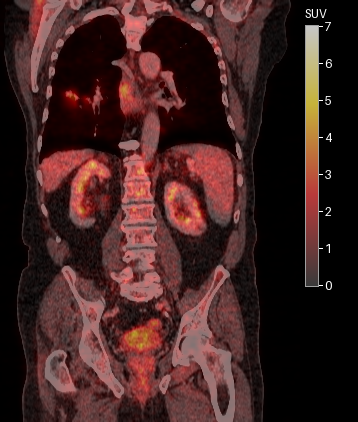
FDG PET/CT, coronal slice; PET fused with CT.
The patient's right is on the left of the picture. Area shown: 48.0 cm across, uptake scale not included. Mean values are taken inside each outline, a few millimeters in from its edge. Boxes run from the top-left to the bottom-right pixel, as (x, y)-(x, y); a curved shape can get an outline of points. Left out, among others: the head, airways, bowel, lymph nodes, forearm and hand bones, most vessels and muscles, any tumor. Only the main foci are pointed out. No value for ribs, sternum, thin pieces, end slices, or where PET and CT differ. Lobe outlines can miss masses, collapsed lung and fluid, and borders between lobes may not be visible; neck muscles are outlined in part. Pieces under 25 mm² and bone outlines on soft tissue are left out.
The plane lies in the back part of the trunk.
The left adrenal gland is at (163, 158)-(170, 172). Urinary bladder: (149, 332)-(156, 342). Left kidney, (164, 182)-(205, 235), SUVmean 2.1, similar to the liver. Right kidney, (70, 159)-(109, 226), SUVmean 2.4, above the liver. The liver is at (41, 150)-(92, 190), SUVmean 2.0. Left lower lobe (159, 71)-(236, 157): SUVmean 0.3, well below the liver. Right lower lobe, (39, 68)-(122, 160), SUVmean 0.5, well below the liver. The left upper lobe is at (141, 17)-(219, 74), SUVmean 0.4, well below the liver. The right upper lobe is at (55, 15)-(123, 76), SUVmean 0.4, well below the liver. The spleen is at (173, 144)-(233, 224), SUVmean 1.7, similar to the liver. Stomach: (173, 150)-(180, 155). Aorta, (141, 111)-(159, 162) and (139, 53)-(159, 78), SUVmean 1.3, below the liver. Left iliac vein at (162, 298)-(170, 310). Pulmonary artery: (162, 71)-(175, 89). Left gluteus medius (218, 279)-(240, 338): SUVmean 0.8. Right gluteus medius, (40, 272)-(72, 352), SUVmean 0.7. Left gluteus minimus, (208, 296)-(224, 342), SUVmean 0.7. Right gluteus minimus at (70, 306)-(81, 348). Left psoas (155, 208)-(179, 290): SUVmean 0.9. The left iliopsoas is at (178, 272)-(212, 310), SUVmean 0.8. Right psoas (103, 208)-(121, 269): SUVmean 0.7. The right iliacus is at (79, 279)-(99, 299), SUVmean 0.8. The left ilium and acetabulum are at outline (218, 264) (222, 264) (228, 275) (217, 287) (206, 311) (205, 323) (211, 335) (206, 338) (193, 337) (185, 342) (183, 352) (187, 356) (187, 363) (186, 365) (176, 365) (174, 367) (173, 349) (176, 346) (181, 319) (185, 311) (195, 306) (204, 297) (204, 294) (208, 292), SUVmean 1.1. Left inferior pubic (ischiopubic) ramus and ischium, (159, 375)-(170, 393), SUVmean 1.1. Right ilium, acetabulum and ischium, outline (66, 264) (74, 272) (76, 290) (86, 300) (91, 302) (99, 300) (101, 304) (97, 333) (109, 362) (109, 370) (123, 388) (119, 397) (116, 397) (109, 386) (99, 378) (95, 369) (88, 365) (80, 355) (79, 347) (82, 330) (84, 329) (84, 319) (70, 285) (63, 275) (62, 268), SUVmean 1.1. The sacrum is at (120, 283)-(158, 301), SUVmean 1.3. Left clavicle, (192, 0)-(203, 10), SUVmean 0.8. Left femur, (181, 334)-(234, 421), SUVmean 0.8. Right femur, (45, 349)-(75, 391), SUVmean 0.7. Left humerus (220, 0)-(251, 22): SUVmean 0.9. The right humerus is at (43, 0)-(59, 1). The left scapula is at (206, 6)-(212, 16). Right scapula outline (60, 0) (81, 0) (81, 3) (78, 8) (73, 8) (70, 2) (66, 1) (51, 24) (37, 64) (35, 79) (37, 89) (33, 91) (30, 60) (43, 6) (45, 2) (59, 2): SUVmean 1.1. Vertebrae (parts of 11 levels), (131, 0)-(134, 3) and (143, 0)-(152, 5) and (145, 2)-(165, 12) and (123, 4)-(132, 10) and (122, 9)-(145, 33) and (126, 32)-(140, 46) and (130, 154)-(136, 158) and (125, 163)-(146, 179) and (123, 182)-(150, 202) and (123, 204)-(154, 222) and (124, 227)-(154, 245) and (122, 249)-(154, 267) and (110, 266)-(132, 280) and (145, 272)-(158, 280) and (134, 281)-(158, 286), SUVmean 1.9. Right ribs: (84, 8)-(117, 20) and (65, 26)-(73, 35) and (121, 28)-(123, 33) and (56, 39)-(62, 48) and (51, 53)-(56, 61) and (49, 68)-(53, 76) and (47, 86)-(50, 98) and (42, 109)-(47, 123) and (37, 135)-(41, 151) and (37, 171)-(41, 185) and (41, 204)-(46, 215) and (56, 236)-(59, 241). Left ribs: (163, 4)-(170, 10) and (147, 19)-(152, 23) and (191, 23)-(201, 29) and (207, 38)-(215, 42) and (214, 47)-(220, 55) and (218, 62)-(224, 68) and (220, 75)-(225, 83) and (221, 92)-(227, 106) and (227, 116)-(234, 128) and (235, 144)-(240, 158) and (237, 174)-(241, 185) and (234, 210)-(238, 220).
Increased uptake in or close to the right kidney lies at (91, 163)-(94, 166); peak SUV 4.3 in this picture.
A focus of increased uptake lies in the chest, near the midline, next to the right lower lobe, at (120, 84)-(127, 97); peak SUV 4.1 in this picture. There is a focus of increased uptake in the chest, right of the midline (peak SUV 3.3 in this picture), at (67, 94)-(75, 98).
There is increased uptake at (130, 332)-(137, 337) and (138, 343)-(142, 346) (brightest of these: peak SUV 4.7 in this picture).